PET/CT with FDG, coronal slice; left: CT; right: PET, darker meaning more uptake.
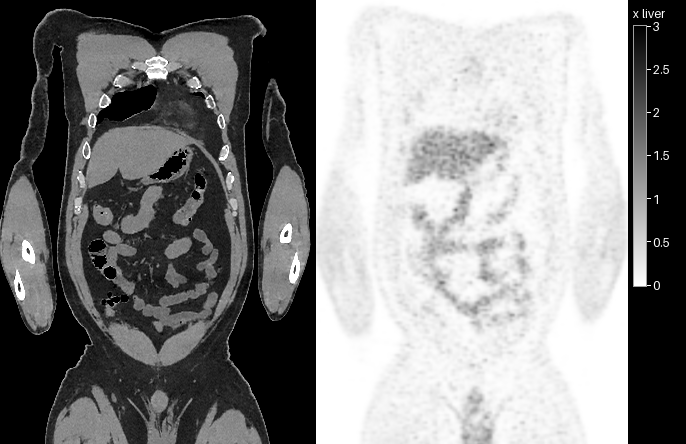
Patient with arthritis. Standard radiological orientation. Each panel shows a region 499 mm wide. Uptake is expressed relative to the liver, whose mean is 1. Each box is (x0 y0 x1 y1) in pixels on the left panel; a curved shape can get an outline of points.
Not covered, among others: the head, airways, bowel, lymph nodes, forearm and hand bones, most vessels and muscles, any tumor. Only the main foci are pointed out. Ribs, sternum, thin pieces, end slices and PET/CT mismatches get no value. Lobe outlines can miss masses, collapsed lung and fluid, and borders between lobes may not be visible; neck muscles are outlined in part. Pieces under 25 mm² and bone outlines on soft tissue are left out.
The plane lies in the front part of the trunk.
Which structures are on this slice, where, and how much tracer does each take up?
[{"structure": "liver", "location": "(85 125 191 187)", "uptake": "here 0.9 times the whole liver's mean"}, {"structure": "right middle lobe", "location": "(96 90 155 122)", "uptake": "mean uptake 0.1 times the liver's"}, {"structure": "left upper lobe", "location": "(196 91 203 94)"}, {"structure": "right upper lobe", "location": "(123 85 154 93)"}, {"structure": "stomach", "location": "(140 145 192 183)", "uptake": "mean uptake 0.4 times the liver's"}, {"structure": "sternum", "location": "(146 56 167 79)"}, {"structure": "right ribs", "location": "(115 75 120 85) and (99 95 111 107) and (89 114 96 127) and (82 143 90 158)"}, {"structure": "left ribs", "location": "(193 76 199 87) and (204 95 213 108) and (216 115 223 129) and (222 145 227 159)"}]